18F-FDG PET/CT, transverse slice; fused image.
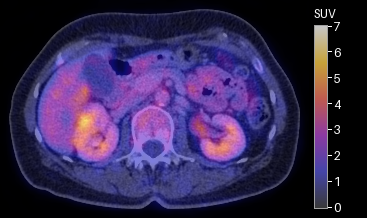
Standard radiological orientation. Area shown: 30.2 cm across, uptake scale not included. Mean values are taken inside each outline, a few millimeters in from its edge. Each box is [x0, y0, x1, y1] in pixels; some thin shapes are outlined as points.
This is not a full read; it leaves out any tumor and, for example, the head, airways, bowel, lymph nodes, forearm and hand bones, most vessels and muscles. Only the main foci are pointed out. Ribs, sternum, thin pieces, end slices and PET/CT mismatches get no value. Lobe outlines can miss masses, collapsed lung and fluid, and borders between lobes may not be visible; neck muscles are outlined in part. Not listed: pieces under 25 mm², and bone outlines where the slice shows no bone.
Abdomen.
| Structure | Location | Uptake |
|---|---|---|
| gallbladder | [83, 55, 114, 94] | SUVmean about 1.6, below the liver |
| left kidney | [200, 115, 245, 160] | SUVmean about 3.4, above the liver |
| right kidney | [74, 102, 117, 160] | SUVmean about 3.7, above the liver |
| liver | [38, 55, 88, 154] and [94, 48, 110, 58] | SUVmean about 2.6 |
| pancreas | outline 152,65 177,68 183,78 178,80 163,77 160,72 148,72 134,81 140,91 132,91 128,82 139,76 141,70 | - |
| stomach | [132, 45, 197, 69] | SUVmean about 1.7, below the liver |
| aorta | [154, 90, 168, 104] | - |
| inferior vena cava | [120, 93, 142, 109] | - |
| portal and splenic vein | [135, 73, 162, 91] and [175, 79, 183, 94] | SUVmean about 2.4, similar to the liver |
| left deep back muscles | [160, 162, 228, 195] | SUVmean about 0.9 |
| right deep back muscles | [77, 165, 150, 195] | SUVmean about 0.8 |
| left psoas | [177, 118, 187, 149] | - |
| right psoas | [120, 124, 128, 149] | - |
| vertebra | [121, 105, 193, 168] | SUVmean about 2.6 |
| right ribs | [34, 84, 39, 97] and [35, 128, 40, 140] | - |
| left ribs | [252, 58, 260, 71] and [271, 90, 274, 101] and [269, 125, 274, 137] | - |
On PET there is increased uptake at [78, 115, 91, 132], in or next to the right kidney (peak SUV 5.7 in this picture).